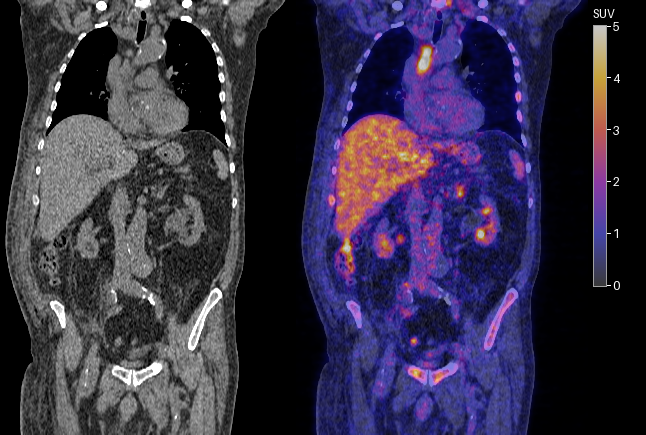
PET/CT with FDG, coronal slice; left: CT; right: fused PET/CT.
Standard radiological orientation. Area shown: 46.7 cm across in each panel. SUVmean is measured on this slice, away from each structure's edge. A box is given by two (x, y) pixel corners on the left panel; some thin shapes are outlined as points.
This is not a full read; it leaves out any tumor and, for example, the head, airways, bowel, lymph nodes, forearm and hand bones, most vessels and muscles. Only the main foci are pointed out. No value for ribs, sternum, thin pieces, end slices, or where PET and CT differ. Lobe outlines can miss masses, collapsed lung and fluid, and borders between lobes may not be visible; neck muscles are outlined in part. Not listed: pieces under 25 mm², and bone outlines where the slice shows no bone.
The plane lies in the middle of the trunk.
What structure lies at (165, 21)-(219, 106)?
Upper lobe of the left lung, mean SUV 0.4, well below the liver.
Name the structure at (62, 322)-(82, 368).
Right iliopsoas muscle, mean SUV 0.7.
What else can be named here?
Left ribs: (180, 17)-(190, 21) and (201, 30)-(209, 35) and (212, 43)-(218, 51) and (216, 58)-(222, 65) and (218, 73)-(223, 81) and (220, 92)-(223, 102) and (220, 111)-(225, 121) and (224, 135)-(229, 145) and (230, 163)-(233, 171) and (232, 199)-(235, 207)
Right kidney: (76, 217)-(98, 258); mean SUV 2.0, below the liver
Right atrium: (107, 96)-(139, 132); mean SUV 1.4, below the liver
Left humerus: (224, 0)-(227, 3)
Heart muscle: outline (169, 97) (179, 99) (184, 105) (186, 109) (185, 123) (174, 134) (168, 134) (167, 136) (153, 134) (149, 130) (149, 126) (154, 129) (167, 129) (177, 121) (175, 107) (165, 102); mean SUV 1.1, well below the liver
Right ribs: (95, 22)-(106, 27) and (78, 34)-(85, 40) and (68, 49)-(73, 57) and (60, 64)-(65, 72) and (55, 82)-(59, 91) and (51, 101)-(56, 110) and (45, 116)-(50, 126) and (38, 141)-(42, 149) and (36, 167)-(39, 173) and (32, 195)-(38, 203)
Right external iliac or femoral artery: outline (93, 343) (96, 345) (96, 350) (87, 366) (87, 380) (81, 385) (79, 383) (80, 375) (85, 365) (88, 351); mean SUV 1.1, well below the liver
Bladder: (121, 360)-(142, 368); SUV up to 2.4 here
Pancreas: (186, 174)-(192, 179)
Right pubis: (112, 366)-(130, 383); mean SUV 3.0
Liver: (38, 114)-(162, 241); mean SUV 3.1
Left iliopsoas muscle: (168, 294)-(207, 389); mean SUV 0.8
IVC: (110, 182)-(129, 275); mean SUV 1.4, below the liver
Pulmonary artery: (134, 69)-(157, 87); mean SUV 1.3, below the liver
Left lobe of the thyroid: (148, 15)-(151, 21)
Left clavicle: (182, 0)-(190, 8)
Aorta: (126, 204)-(151, 275) and (133, 39)-(165, 65); mean SUV 1.4, below the liver
Portal or splenic vein: (88, 157)-(108, 166) and (175, 167)-(189, 171)
Left iliac bone: outline (215, 287) (219, 289) (221, 295) (216, 303) (209, 307) (197, 337) (197, 342) (193, 350) (190, 350) (188, 348) (190, 334) (204, 308) (208, 294); mean SUV 2.0
Left ventricle: (149, 103)-(176, 128); mean SUV 1.6, below the liver
Left common iliac vein: (119, 281)-(134, 293); mean SUV 2.2, below the liver
Left external iliac or femoral artery: (156, 341)-(165, 348)
Middle lobe of the right lung: (57, 82)-(108, 108); mean SUV 0.5, well below the liver
Stomach with its contents: (154, 142)-(183, 164); mean SUV 1.7, below the liver
Left gluteus medius: (210, 306)-(223, 351); mean SUV 0.7
Right external iliac or femoral vein: (88, 356)-(99, 383); mean SUV 0.9, well below the liver
Left iliac artery: outline (132, 281) (138, 281) (145, 289) (157, 296) (162, 306) (160, 318) (157, 318) (155, 306) (152, 305) (149, 298) (135, 293); mean SUV 1.4, below the liver
Left pubis: (133, 362)-(161, 385); mean SUV 2.2
Right clavicle: (96, 2)-(105, 10)
Left atrium: (135, 92)-(164, 123); mean SUV 1.5, below the liver
Right iliac bone: (50, 300)-(64, 327); mean SUV 1.7
Left external iliac or femoral vein: (157, 349)-(165, 359)
Lower lobe of the left lung: (182, 96)-(225, 143); mean SUV 0.5, well below the liver
Lower lobe of the right lung: outline (64, 97) (83, 99) (97, 107) (106, 109) (106, 119) (92, 113) (72, 113) (57, 121) (46, 134) (57, 106) (57, 99) (63, 99); mean SUV 0.4, well below the liver
Left gluteus minimus: (200, 313)-(214, 353); mean SUV 0.8
Vertebrae (parts of two levels): (135, 0)-(148, 5) and (142, 4)-(150, 6)
Left adrenal: (157, 184)-(167, 198)
Left kidney: (170, 195)-(204, 245); mean SUV 2.0, below the liver
Upper lobe of the right lung: (60, 28)-(115, 85); mean SUV 0.4, well below the liver
Right common iliac vein: (110, 277)-(122, 288); mean SUV 1.5, below the liver
Right iliac artery: (105, 287)-(115, 303); mean SUV 1.4, below the liver
Spleen: (212, 150)-(228, 179); mean SUV 2.0, below the liver
On PET there is increased uptake at (182, 231)-(187, 237), in or next to the left kidney (peak above the display maximum of SUV 5).
There is a focus of increased uptake in the chest, right of the midline, next to the aorta (peak above the display maximum of SUV 5), at (122, 47)-(134, 70).
There is also increased uptake at (48, 242)-(53, 250) (peak above the display maximum of SUV 5).